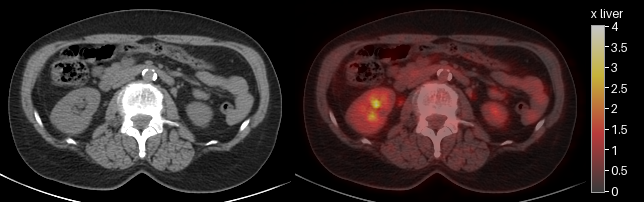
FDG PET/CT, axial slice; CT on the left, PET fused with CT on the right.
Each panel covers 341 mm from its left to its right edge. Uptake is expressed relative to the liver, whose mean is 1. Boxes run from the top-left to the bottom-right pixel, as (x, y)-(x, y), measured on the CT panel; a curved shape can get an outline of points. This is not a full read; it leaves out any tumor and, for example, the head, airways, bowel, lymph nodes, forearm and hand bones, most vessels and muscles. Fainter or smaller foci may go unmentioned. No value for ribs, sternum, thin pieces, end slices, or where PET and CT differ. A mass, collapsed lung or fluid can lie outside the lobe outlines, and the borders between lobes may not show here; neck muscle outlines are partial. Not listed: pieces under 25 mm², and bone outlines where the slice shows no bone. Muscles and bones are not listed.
The slice passes through the abdomen.
Anatomy and uptake:
- Left kidney: (186, 102)-(212, 125); mean uptake 1.1 times the liver's
- Right kidney: (50, 87)-(99, 133); mean uptake 1.3 times the liver's
- Aorta: (143, 70)-(156, 81)
- Inferior vena cava: (121, 78)-(133, 82)
On PET there is increased uptake at (74, 112)-(80, 119) and (76, 98)-(85, 108), in or next to the right kidney (highest among them: peak uptake 3.5 times the liver's mean).